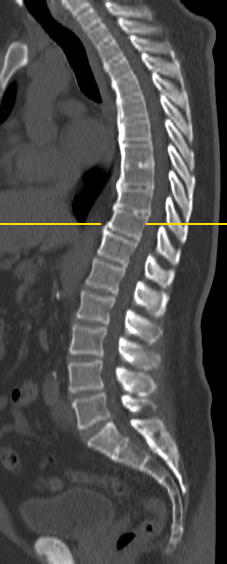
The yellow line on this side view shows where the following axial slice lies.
The slice is at T11.
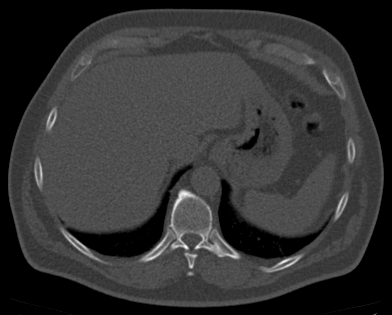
CT, axial slice, bone window.
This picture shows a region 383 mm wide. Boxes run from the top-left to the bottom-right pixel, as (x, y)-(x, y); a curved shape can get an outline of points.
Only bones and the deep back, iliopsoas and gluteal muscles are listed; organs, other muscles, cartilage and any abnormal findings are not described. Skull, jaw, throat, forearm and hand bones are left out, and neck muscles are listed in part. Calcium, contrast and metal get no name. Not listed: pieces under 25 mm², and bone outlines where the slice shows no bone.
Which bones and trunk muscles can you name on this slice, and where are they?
| Structure | Location |
|---|---|
| part of T10 | (185, 253)-(196, 268) |
| T11 vertebra | (166, 193)-(222, 255) |
| left 7th rib | (329, 78)-(344, 97) |
| left 8th rib | (348, 136)-(355, 162) |
| left 9th rib | (336, 192)-(349, 219) |
| left 10th rib | (260, 253)-(304, 271) |
| left 11th rib | outline (214, 229) (223, 241) (241, 256) (239, 259) (221, 253) (210, 238) |
| right 7th rib | (71, 56)-(88, 77) |
| right 8th rib | (46, 106)-(56, 129) |
| right 9th rib | (34, 156)-(41, 188) |
| right 10th rib | (60, 227)-(99, 260) |
| right 11th rib | outline (168, 230) (172, 233) (173, 238) (163, 252) (153, 259) (139, 262) (142, 256) (162, 241) |
| left deep back muscles | (196, 255)-(249, 283) |
| right deep back muscles | (128, 253)-(184, 283) |